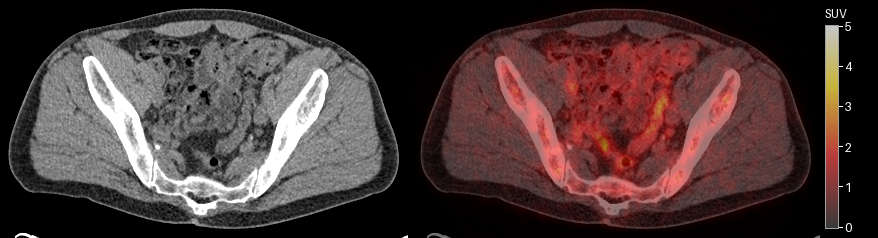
PET/CT with FDG, axial slice; CT on the left, PET fused with CT on the right.
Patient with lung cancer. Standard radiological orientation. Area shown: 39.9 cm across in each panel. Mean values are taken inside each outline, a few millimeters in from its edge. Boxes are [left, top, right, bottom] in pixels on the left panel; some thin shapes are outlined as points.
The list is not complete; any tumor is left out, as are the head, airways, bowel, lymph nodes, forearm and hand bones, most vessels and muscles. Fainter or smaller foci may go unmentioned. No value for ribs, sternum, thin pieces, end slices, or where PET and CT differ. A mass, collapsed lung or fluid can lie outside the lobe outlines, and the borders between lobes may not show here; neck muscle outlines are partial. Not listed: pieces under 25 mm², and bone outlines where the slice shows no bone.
Pelvic level.
[{"structure": "left iliac artery", "location": "[255, 102, 262, 108]"}, {"structure": "right iliac artery", "location": "[157, 72, 163, 85]"}, {"structure": "left iliac vein", "location": "[254, 106, 266, 123]"}, {"structure": "right iliac vein", "location": "[154, 86, 163, 106]"}, {"structure": "left gluteus maximus", "location": "[260, 161, 376, 206]", "uptake": "mean SUV 0.5"}, {"structure": "right gluteus maximus", "location": "outline 37,143 92,156 143,184 153,193 154,199 138,199 100,183 50,176 41,171 35,160", "uptake": "mean SUV 0.4"}, {"structure": "left gluteus medius", "location": "[294, 76, 374, 168]", "uptake": "mean SUV 0.6"}, {"structure": "right gluteus medius", "location": "[38, 66, 123, 159]", "uptake": "mean SUV 0.5"}, {"structure": "left gluteus minimus", "location": "outline 337,73 345,76 339,108 330,122 316,134 306,137 307,129 326,105 329,84", "uptake": "mean SUV 0.6"}, {"structure": "right gluteus minimus", "location": "outline 70,56 79,60 86,91 111,124 111,131 90,119 73,100 66,79 66,63", "uptake": "mean SUV 0.6"}, {"structure": "left iliopsoas muscle", "location": "[261, 49, 326, 112]", "uptake": "mean SUV 0.7"}, {"structure": "right iliopsoas muscle", "location": "[87, 40, 156, 106]", "uptake": "mean SUV 0.7"}, {"structure": "left iliac bone", "location": "outline 317,69 325,72 328,83 316,119 300,135 273,182 259,196 254,196 258,172 269,157 278,120", "uptake": "mean SUV 1.4"}, {"structure": "right iliac bone", "location": "outline 86,56 94,56 99,61 114,86 136,110 143,139 153,160 149,182 144,183 135,172 117,130 93,100 83,66", "uptake": "mean SUV 1.5"}, {"structure": "sacrum", "location": "[152, 163, 256, 214]", "uptake": "mean SUV 1.3"}]